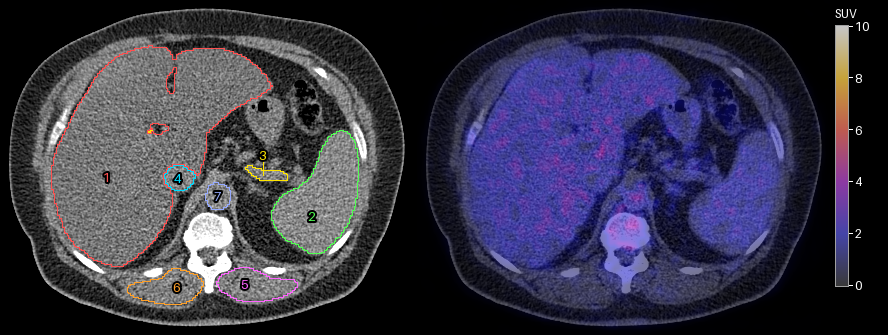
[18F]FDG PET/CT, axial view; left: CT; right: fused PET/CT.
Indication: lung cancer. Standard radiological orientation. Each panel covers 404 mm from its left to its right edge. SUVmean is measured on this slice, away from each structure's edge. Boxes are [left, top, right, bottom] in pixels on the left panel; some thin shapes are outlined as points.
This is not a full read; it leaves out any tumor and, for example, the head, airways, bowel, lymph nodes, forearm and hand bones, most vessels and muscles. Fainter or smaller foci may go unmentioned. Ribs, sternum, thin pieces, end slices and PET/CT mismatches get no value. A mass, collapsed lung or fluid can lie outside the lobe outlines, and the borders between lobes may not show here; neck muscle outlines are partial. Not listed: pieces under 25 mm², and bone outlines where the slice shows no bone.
The slice passes through the abdomen.
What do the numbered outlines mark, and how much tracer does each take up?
1: liver, SUVmean about 2.1
2: spleen, SUVmean about 1.9
3: portal and splenic vein, SUVmean about 1.5
4: inferior vena cava, SUVmean about 1.8
5: left deep back muscles, SUVmean about 0.7
6: right deep back muscles, SUVmean about 0.7
7: aorta, SUVmean about 2.6
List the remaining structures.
Left adrenal gland: [241, 174, 263, 192]
Right adrenal gland: [171, 193, 178, 209]
Stomach: [245, 96, 284, 147]; SUVmean about 1.5
Vertebrae (parts of two levels): [184, 213, 232, 263] and [218, 251, 230, 263] and outline 188,264 204,265 208,268 218,264 230,264 230,266 213,278 212,290 207,292 204,276 191,270; SUVmean about 2.8
Right ribs: [51, 122, 64, 143] and [73, 250, 101, 270] and [144, 268, 160, 275]
Left ribs: [353, 122, 366, 156] and [330, 230, 350, 252] and [265, 268, 284, 273]